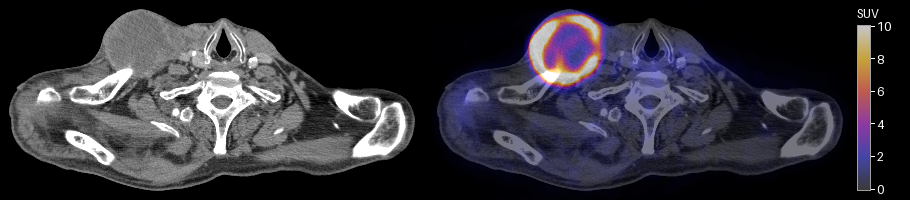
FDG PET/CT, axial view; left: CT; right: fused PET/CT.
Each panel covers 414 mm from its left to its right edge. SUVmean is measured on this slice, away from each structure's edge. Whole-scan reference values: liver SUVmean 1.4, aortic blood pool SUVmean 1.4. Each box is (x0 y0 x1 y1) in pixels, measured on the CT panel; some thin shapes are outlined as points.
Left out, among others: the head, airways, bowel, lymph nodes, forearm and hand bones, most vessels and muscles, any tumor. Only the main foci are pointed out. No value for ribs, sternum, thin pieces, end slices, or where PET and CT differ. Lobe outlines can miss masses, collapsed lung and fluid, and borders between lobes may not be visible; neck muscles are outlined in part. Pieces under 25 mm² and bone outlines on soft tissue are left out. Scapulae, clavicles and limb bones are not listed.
Lower neck and top of the chest.
Anatomy and uptake:
Left deep back muscles: (229 115 256 146); SUVmean 0.4
Right deep back muscles: (186 116 213 146); SUVmean 0.4
Vertebrae (parts of three levels): (219 72 236 77) and outline 208,81 216,86 239,86 258,101 249,103 231,119 225,133 225,152 214,152 216,126 205,112 197,108 200,93 and (180 107 193 121); SUVmean 0.7
Right ribs: (160 83 199 98) and (172 109 181 115)
Left rib: (251 87 279 101)
An area of increased uptake lies at the level of the lower neck, right of the midline, covering (98 13 176 89); peak above SUV 10, the top of the scale.